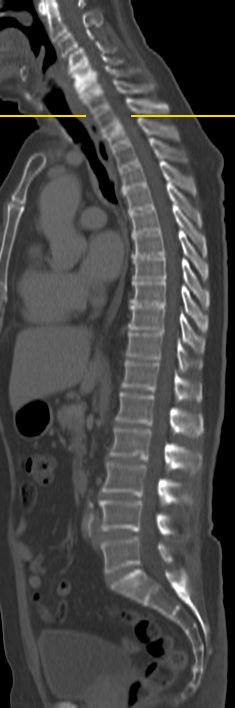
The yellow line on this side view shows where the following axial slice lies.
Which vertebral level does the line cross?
The slice is at T1.
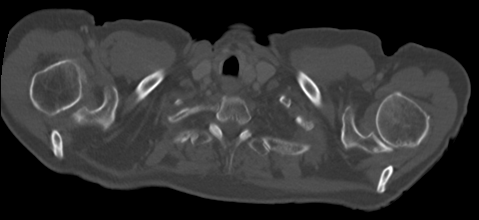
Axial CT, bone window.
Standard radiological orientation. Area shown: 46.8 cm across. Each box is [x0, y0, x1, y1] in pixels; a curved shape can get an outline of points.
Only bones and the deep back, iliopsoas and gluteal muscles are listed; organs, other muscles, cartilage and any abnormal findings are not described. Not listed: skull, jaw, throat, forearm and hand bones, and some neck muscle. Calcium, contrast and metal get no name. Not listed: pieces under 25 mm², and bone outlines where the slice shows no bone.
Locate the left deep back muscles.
At [234, 147, 265, 174].
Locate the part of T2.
At [249, 139, 268, 155] and [191, 132, 211, 144] and [209, 124, 222, 134] and [240, 130, 250, 140].
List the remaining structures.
Left humerus: [375, 92, 429, 148]
Right deep back muscles: [189, 144, 220, 168]
Left clavicle: [297, 71, 322, 108]
Right ribs: [169, 108, 199, 121] and [175, 132, 194, 141]
Left scapula: [341, 116, 393, 153] and [377, 165, 393, 192]
Right scapula: [69, 89, 117, 129] and [50, 129, 63, 157]
T1 vertebra: [217, 98, 250, 123] and [214, 132, 225, 148] and [229, 153, 233, 169] and [235, 139, 242, 146]
Right clavicle: [134, 69, 164, 102]
Right humerus: [30, 58, 84, 115]
Left ribs: [279, 96, 290, 106] and [295, 116, 313, 129] and [262, 138, 308, 154]